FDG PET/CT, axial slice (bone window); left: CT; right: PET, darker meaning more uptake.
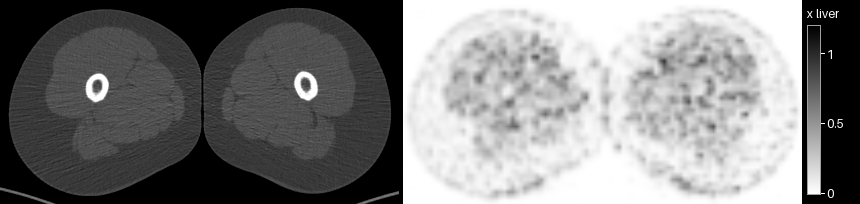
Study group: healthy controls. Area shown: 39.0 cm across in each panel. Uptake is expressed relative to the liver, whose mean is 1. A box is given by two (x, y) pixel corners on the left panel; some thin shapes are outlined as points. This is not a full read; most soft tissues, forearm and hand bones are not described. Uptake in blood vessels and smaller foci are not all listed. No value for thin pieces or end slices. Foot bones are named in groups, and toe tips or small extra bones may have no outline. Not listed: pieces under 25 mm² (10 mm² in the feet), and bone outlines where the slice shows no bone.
The slice passes through the thighs.
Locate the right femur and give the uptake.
At (85, 72)-(109, 102); mean uptake 0.3 times the liver's.
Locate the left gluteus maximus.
At (316, 129)-(327, 145).
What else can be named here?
Left femur: (293, 70)-(318, 101); mean uptake 0.4 times the liver's